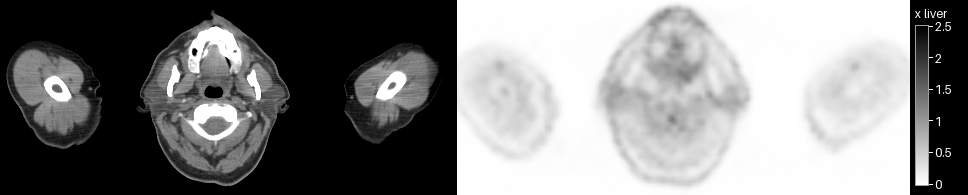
PET/CT with FDG, axial view; CT on the left, PET in inverted gray scale on the right.
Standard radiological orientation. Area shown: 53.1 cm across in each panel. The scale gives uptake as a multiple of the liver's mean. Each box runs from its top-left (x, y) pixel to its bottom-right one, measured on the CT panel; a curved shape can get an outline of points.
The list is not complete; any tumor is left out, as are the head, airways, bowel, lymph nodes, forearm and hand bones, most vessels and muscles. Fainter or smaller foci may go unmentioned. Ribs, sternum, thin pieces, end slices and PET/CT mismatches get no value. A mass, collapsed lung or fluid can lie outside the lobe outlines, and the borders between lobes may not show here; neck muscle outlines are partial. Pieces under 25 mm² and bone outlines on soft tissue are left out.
Level of the upper cervical spine.
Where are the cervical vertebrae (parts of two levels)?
Outline (203, 104) (207, 105) (206, 118) (197, 123) (210, 136) (222, 133) (234, 125) (233, 121) (228, 121) (224, 116) (226, 105) (235, 109) (237, 121) (242, 120) (227, 135) (218, 139) (206, 138) (188, 121) (194, 119) (195, 109) and (206, 105) to (224, 117).
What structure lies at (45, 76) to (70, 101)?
Right humerus.
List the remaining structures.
Left humerus: (377, 72) to (405, 99)